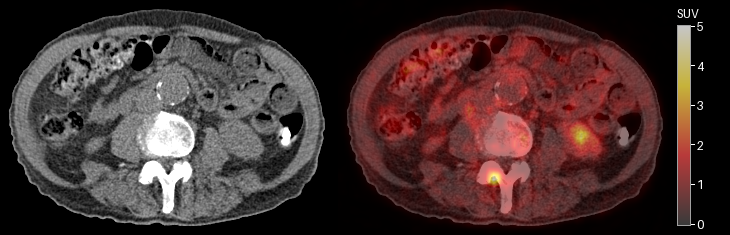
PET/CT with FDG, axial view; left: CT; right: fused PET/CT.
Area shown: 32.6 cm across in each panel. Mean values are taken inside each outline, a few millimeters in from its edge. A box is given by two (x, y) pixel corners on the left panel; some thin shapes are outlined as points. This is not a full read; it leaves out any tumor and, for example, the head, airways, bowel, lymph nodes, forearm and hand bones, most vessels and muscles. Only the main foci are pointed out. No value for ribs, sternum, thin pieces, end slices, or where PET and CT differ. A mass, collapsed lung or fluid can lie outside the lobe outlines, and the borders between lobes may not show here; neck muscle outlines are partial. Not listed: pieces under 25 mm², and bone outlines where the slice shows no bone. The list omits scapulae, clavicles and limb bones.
Abdomen.
| Structure | Location | Uptake |
|---|---|---|
| left kidney | (220, 120)-(262, 157) | SUVmean 2.1 |
| right kidney | (86, 137)-(103, 151) | - |
| aorta | (158, 78)-(188, 103) | SUVmean 1.0 |
| inferior vena cava | (136, 89)-(162, 110) | SUVmean 1.1 |
| left deep back muscles | (176, 178)-(235, 217) | SUVmean 0.7 |
| right deep back muscles | (95, 174)-(159, 214) | SUVmean 0.7 |
| left psoas | (201, 129)-(225, 167) | SUVmean 0.7 |
| right psoas | (110, 115)-(139, 159) | SUVmean 0.8 |
| vertebrae (parts of two levels) | (150, 112)-(194, 156) and (138, 161)-(157, 182) and (183, 161)-(191, 179) and (147, 165)-(186, 211) | SUVmean 1.7 |